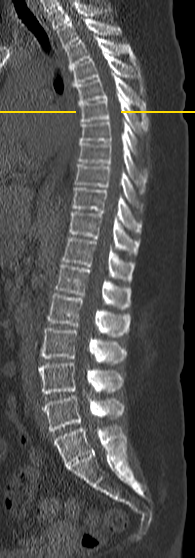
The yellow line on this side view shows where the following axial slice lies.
The line crosses the T6 vertebral body.
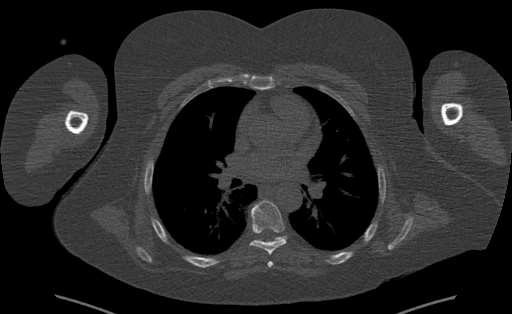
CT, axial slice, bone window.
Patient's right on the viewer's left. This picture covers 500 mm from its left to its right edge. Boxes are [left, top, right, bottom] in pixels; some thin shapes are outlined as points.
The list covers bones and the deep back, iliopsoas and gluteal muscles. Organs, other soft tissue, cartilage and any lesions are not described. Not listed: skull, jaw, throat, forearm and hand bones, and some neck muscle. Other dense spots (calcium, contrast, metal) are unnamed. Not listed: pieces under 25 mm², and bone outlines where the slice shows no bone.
Labeled structures:
- T6 vertebra: [252, 201, 283, 233] and [250, 239, 285, 253]
- Left 3rd rib: [318, 84, 353, 114]
- Left 4th rib: [378, 164, 385, 201]
- Left 5th rib: [365, 222, 376, 240]
- Left 6th rib: [326, 252, 351, 263]
- Right 3rd rib: [181, 79, 216, 104]
- Right 4th rib: [144, 159, 153, 191]
- Right 5th rib: [151, 218, 165, 241]
- Right 6th rib: [183, 256, 219, 268]
- Sternum: [249, 75, 274, 89]
- Left humerus: [440, 102, 463, 125]
- Right humerus: [64, 110, 88, 134]
- Left scapula: [388, 218, 412, 248]
- Right scapula: [137, 247, 150, 261]
- Left deep back muscles: [275, 247, 308, 266]
- Right deep back muscles: [232, 249, 265, 266]